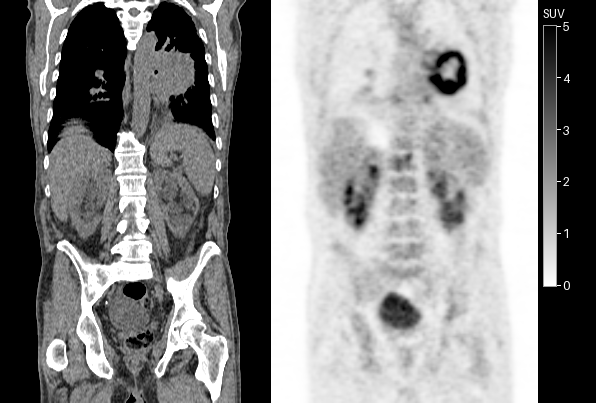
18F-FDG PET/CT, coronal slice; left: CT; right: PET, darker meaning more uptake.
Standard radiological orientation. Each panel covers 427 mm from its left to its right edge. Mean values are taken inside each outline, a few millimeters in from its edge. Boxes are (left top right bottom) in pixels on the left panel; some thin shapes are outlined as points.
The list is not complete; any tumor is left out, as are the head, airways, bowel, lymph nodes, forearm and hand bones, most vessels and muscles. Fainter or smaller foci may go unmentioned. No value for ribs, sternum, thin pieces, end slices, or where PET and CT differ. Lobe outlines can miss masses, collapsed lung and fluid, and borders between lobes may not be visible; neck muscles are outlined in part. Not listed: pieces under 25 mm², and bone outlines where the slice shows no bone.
The plane lies in the back part of the trunk.
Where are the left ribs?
At (174 0 193 14) and (145 11 150 21) and (199 30 206 42) and (205 54 209 63) and (208 75 213 85) and (210 94 216 106) and (212 114 217 126) and (216 137 221 149) and (216 159 220 170) and (214 186 217 196).
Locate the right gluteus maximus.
At (45 302 50 323).
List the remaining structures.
Urinary bladder: (111 311 142 329); peak SUV 4.2 in this picture
Right psoas: (102 178 115 239); SUVmean 0.6
Aorta: (131 34 156 134); SUVmean 1.5
Right middle lobe: (56 86 63 93)
Left iliacus: (172 255 196 276); SUVmean 0.8
Right lower lobe: (48 47 125 151); SUVmean 0.7
Left ilium, acetabulum and ischium: outline 205,242 213,242 219,250 210,255 191,285 191,303 198,313 200,321 188,323 182,328 181,335 185,339 187,346 173,351 162,374 157,376 155,372 156,362 163,357 166,350 167,336 175,312 174,298 167,288 169,279 172,277 175,281 181,281 191,273; SUVmean 1.2
Left psoas: (147 174 167 250); SUVmean 0.7
Left lower lobe: (171 101 214 140); SUVmean 0.8
Right femur: (46 339 66 370); SUVmean 0.5
Right hip bone: outline 60,240 66,240 74,247 82,261 92,264 92,278 96,283 99,297 90,308 99,328 103,355 111,367 110,378 99,376 93,372 87,363 86,345 77,333 82,310 81,279 70,257 64,250 58,248 57,242; SUVmean 1.3
Liver: (49 133 110 220); SUVmean 1.7
Right gluteus medius: (49 251 76 338); SUVmean 0.6
Right ribs: outline 82,0 111,0 113,6 106,6 104,5 103,1 92,1 91,3 81,6 72,14 74,9 81,3 and (117 11 121 20) and (60 30 66 42) and (55 52 60 65) and (53 69 57 80) and (51 88 54 98) and (48 109 52 121) and (43 131 47 145) and (44 156 47 168) and (45 186 48 196)
Right kidney: (68 169 110 235); SUVmean 3.1
Right upper lobe: (57 4 125 85); SUVmean 0.5
Left kidney: (153 169 176 200) and (165 202 193 228) and (183 187 195 209); SUVmean 3.1
Right scapula: outline 45,0 50,0 51,5 57,9 67,8 53,19 50,26 47,41 47,70 44,79 45,91 44,95 42,95 40,91 40,73 46,65 46,37 51,20 50,11; SUVmean 0.8
Spleen: (149 126 214 194); SUVmean 1.7
Vertebrae (parts of 9 levels): (112 0 155 10) and (123 9 142 33) and (125 34 140 48) and (116 135 141 151) and (115 154 145 171) and (117 176 145 194) and (119 197 144 215) and (136 217 147 231) and (116 219 125 231) and (134 232 143 237) and (125 234 130 237) and (111 240 151 263); SUVmean 2.0
Left scapula: outline 214,0 221,0 216,11 215,23 218,44 225,56 224,89 218,66 215,24 211,13 205,10 202,5 211,4; SUVmean 1.0
Left gluteus minimus: outline 194,281 200,281 201,283 200,301 214,322 215,331 210,329 210,326 199,314 192,299; SUVmean 0.7
Right iliacus: (79 251 87 258)
Left upper lobe: outline 163,2 179,7 193,22 195,35 200,39 205,54 209,102 191,100 190,102 185,102 178,110 172,110 164,102 164,97 182,97 191,93 199,80 199,67 197,66 199,64 194,54 186,46 173,46 172,48 155,50 158,37 154,31 147,31 147,24 159,4; SUVmean 0.6
Left femur: (180 319 227 402); SUVmean 1.0
Left gluteus medius: (203 255 226 329); SUVmean 0.6
Sacrum: (93 261 152 295); SUVmean 1.6
On PET there is increased uptake at (118 317 120 320), (126 317 131 320) and (135 321 137 323), in or next to the urinary bladder (brightest of these: peak SUV 4.2 in this picture). Increased uptake in or close to the right kidney lies at (75 186 80 194), (78 202 92 224) and (100 167 104 173); brightest of these: peak above SUV 5, the top of the scale.
An area of increased uptake lies in the chest, left of the midline, next to the left upper lobe, covering (155 51 195 95); peak above SUV 5, the top of the scale.
Further areas of uptake in the abdomen or pelvis: (113 296 140 318); peak SUV 4.9 in this picture.